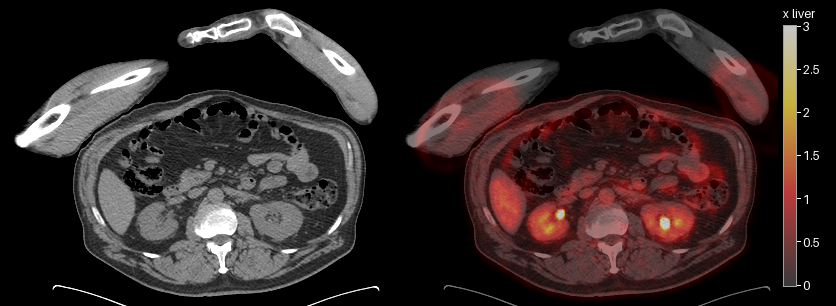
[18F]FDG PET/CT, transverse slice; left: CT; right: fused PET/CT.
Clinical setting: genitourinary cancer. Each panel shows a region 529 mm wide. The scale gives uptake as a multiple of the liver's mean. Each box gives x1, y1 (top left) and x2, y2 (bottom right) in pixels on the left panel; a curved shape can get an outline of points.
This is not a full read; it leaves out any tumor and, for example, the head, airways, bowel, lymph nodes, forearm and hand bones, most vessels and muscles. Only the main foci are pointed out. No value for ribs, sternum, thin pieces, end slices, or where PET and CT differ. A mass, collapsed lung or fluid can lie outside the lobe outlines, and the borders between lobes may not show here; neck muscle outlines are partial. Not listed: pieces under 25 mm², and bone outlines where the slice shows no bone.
Abdominal level.
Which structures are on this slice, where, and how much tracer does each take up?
Left kidney x1=249 y1=201 x2=302 y2=240: mean uptake 1.3 times the liver's. The right kidney is at x1=138 y1=203 x2=177 y2=240, mean uptake 1.3 times the liver's. Liver, x1=98 y1=170 x2=134 y2=233, here 1.0 times the whole liver's mean. Pancreas x1=180 y1=170 x2=210 y2=188: mean uptake 0.5 times the liver's. Aorta, x1=207 y1=188 x2=223 y2=203, mean uptake 0.8 times the liver's. Inferior vena cava: x1=188 y1=188 x2=201 y2=197. Left deep back muscles, x1=227 y1=247 x2=280 y2=277, mean uptake 0.3 times the liver's. Right deep back muscles, x1=158 y1=253 x2=217 y2=281, mean uptake 0.3 times the liver's. The left psoas is at x1=238 y1=215 x2=251 y2=233, mean uptake 0.3 times the liver's. The right psoas is at x1=187 y1=222 x2=197 y2=242, mean uptake 0.5 times the liver's. The vertebra is at x1=198 y1=210 x2=234 y2=237 and x1=212 y1=242 x2=230 y2=272, mean uptake 0.5 times the liver's. Right ribs: x1=93 y1=208 x2=105 y2=225 and x1=144 y1=253 x2=158 y2=257. Left ribs: x1=328 y1=217 x2=340 y2=233 and x1=281 y1=250 x2=296 y2=252.
Increased uptake in or close to the left kidney lies at x1=269 y1=218 x2=278 y2=229; peak above 3 times the liver's mean, the top of the scale. Increased uptake in or close to the right kidney lies at x1=165 y1=210 x2=173 y2=218; peak above 3 times the liver's mean, the top of the scale.